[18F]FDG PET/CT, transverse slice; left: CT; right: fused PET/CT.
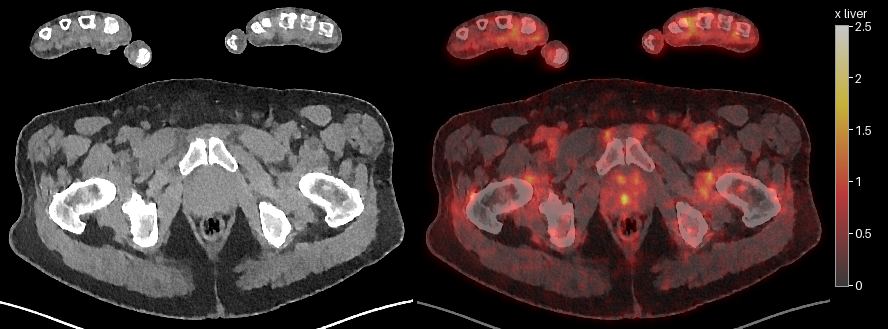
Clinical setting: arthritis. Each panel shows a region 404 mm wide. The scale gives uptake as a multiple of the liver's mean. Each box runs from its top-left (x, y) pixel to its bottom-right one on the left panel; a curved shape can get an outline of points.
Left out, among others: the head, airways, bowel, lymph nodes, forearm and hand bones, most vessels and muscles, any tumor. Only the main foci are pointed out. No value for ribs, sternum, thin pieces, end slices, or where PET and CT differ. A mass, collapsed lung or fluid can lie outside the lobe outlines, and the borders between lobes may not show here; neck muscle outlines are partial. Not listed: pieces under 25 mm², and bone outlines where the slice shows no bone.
The slice passes through the pelvis.
| Structure | Location | Uptake |
|---|---|---|
| left gluteus maximus | (239, 219) to (373, 288) | mean uptake 0.2 times the liver's |
| right gluteus maximus | (43, 228) to (190, 295) | mean uptake 0.2 times the liver's |
| left iliopsoas | (302, 140) to (329, 167) | mean uptake 0.2 times the liver's |
| right iliopsoas | (83, 145) to (119, 171) | mean uptake 0.2 times the liver's |
| left ischium | (260, 202) to (289, 247) | mean uptake 0.5 times the liver's |
| left pubic bone | (209, 134) to (237, 173) | mean uptake 0.4 times the liver's |
| right ischium | (128, 202) to (156, 247) | mean uptake 0.5 times the liver's |
| right pubic bone | (180, 138) to (206, 176) | mean uptake 0.4 times the liver's |
| left femur | (300, 171) to (363, 226) | mean uptake 0.3 times the liver's |
| right femur | (48, 177) to (116, 233) | mean uptake 0.2 times the liver's |